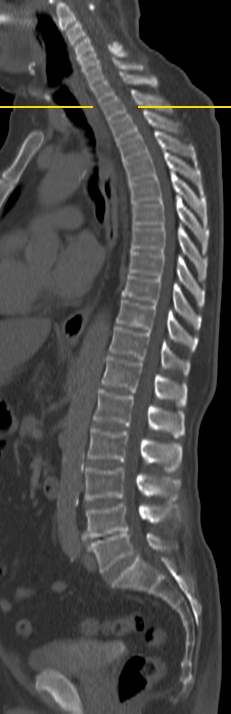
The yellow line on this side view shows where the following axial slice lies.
The line runs through the body of T1.
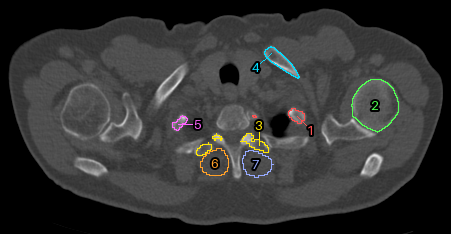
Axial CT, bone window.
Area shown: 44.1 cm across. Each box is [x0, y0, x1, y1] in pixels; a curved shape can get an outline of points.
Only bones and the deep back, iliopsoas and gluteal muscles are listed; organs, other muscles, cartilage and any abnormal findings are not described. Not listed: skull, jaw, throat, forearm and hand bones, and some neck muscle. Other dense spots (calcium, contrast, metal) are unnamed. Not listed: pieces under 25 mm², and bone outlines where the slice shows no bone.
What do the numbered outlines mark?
1: left 1st rib
2: left humerus
3: T2 vertebra
4: left clavicle
5: right 1st rib
6: right deep back muscles
7: left deep back muscles
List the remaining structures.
T1 vertebra: [217, 105, 248, 129] and outline 216,139 220,141 224,139 225,143 231,147 238,147 240,142 245,142 239,153 239,169 241,170 239,177 234,177 232,172 234,168 228,150
Left 2nd rib: [262, 134, 307, 147]
Right 2nd rib: [177, 139, 201, 152]
Right clavicle: outline 184,64 187,67 185,74 155,108 152,102 158,88
Right humerus: [60, 83, 110, 140]
Left scapula: [322, 115, 376, 144] and [361, 153, 383, 176]
Right scapula: [96, 95, 142, 142] and [74, 157, 106, 176]